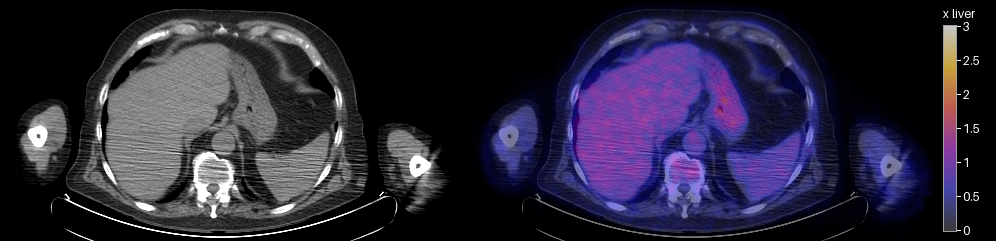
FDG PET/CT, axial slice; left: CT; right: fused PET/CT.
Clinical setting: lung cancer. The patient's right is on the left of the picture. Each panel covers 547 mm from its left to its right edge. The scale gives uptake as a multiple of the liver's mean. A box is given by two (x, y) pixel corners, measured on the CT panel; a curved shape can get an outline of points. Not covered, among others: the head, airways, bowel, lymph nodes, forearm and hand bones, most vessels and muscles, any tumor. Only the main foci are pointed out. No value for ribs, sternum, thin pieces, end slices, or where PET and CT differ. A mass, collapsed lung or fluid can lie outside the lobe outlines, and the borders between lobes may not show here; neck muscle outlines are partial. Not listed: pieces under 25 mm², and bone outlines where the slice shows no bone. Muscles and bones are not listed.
Lower chest and upper abdomen.
The liver is at (107, 44)-(230, 196), mean uptake on this slice 1.0 times the whole liver's mean. Lower lobe of the right lung at (101, 106)-(106, 128) and (168, 190)-(179, 199). Middle lobe of the right lung at outline (148, 46) (148, 52) (127, 70) (126, 75) (120, 82) (114, 85) (114, 77) (123, 65). Upper lobe of the left lung at (312, 68)-(334, 94). The spleen is at (255, 133)-(328, 200), about 0.8 x liver. Stomach with its contents (230, 55)-(276, 141): about 1.1 x liver. The aorta is at (212, 132)-(234, 153), about 0.9 x liver. IVC, (185, 115)-(202, 131), about 1.0 x liver.